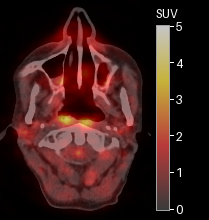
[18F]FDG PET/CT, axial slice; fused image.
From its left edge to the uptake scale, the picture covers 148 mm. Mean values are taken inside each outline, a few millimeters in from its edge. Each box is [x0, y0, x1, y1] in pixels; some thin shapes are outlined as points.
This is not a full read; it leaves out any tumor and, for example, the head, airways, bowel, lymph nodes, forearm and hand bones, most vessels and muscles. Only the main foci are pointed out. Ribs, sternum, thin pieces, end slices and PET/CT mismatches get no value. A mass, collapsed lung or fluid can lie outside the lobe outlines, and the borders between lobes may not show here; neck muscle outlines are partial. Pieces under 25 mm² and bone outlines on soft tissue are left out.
Level of the upper cervical spine.
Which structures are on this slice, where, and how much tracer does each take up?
[{"structure": "cervical vertebrae (parts of two levels)", "location": "[39, 124, 106, 151] and [75, 132, 83, 143] and [110, 138, 118, 146]", "uptake": "mean SUV 0.6"}]
There is a focus of increased uptake at the level of the upper neck, right of the midline, next to the spine (SUV up to 4.0 here), at [58, 115, 72, 124]. A focus of increased uptake lies at the level of the upper neck, near the midline, next to the spine, at [80, 119, 91, 126]; SUV up to 3.3 here. Uptake next to a vertebra can come from degenerative change or muscle, though infection, inflammation or a tumor can look alike.